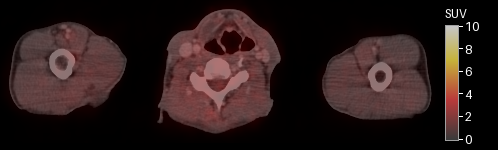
PET/CT with FDG, axial slice; fused image.
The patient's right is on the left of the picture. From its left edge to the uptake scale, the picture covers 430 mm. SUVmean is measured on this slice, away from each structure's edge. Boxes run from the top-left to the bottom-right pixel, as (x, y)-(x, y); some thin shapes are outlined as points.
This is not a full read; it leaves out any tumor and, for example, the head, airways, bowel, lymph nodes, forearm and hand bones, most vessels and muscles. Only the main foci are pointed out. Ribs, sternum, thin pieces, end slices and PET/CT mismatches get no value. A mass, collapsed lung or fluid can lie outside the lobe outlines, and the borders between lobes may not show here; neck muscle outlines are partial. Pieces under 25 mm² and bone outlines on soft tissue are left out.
Level of the middle cervical spine.
[{"structure": "left deep back muscles (part)", "location": "(225, 100)-(240, 115)"}, {"structure": "right deep back muscles (part)", "location": "(188, 99)-(207, 115)"}, {"structure": "left humerus", "location": "(368, 62)-(391, 91)", "uptake": "SUVmean 0.8"}, {"structure": "right humerus", "location": "(49, 49)-(74, 79)", "uptake": "SUVmean 0.8"}, {"structure": "cervical vertebrae (parts of two levels)", "location": "(207, 59)-(227, 75) and (205, 69)-(211, 78) and outline (242, 71) (246, 71) (247, 78) (230, 88) (221, 97) (220, 105) (206, 91) (196, 88) (190, 79) (194, 72) (204, 79) (208, 88) (220, 92)"}]